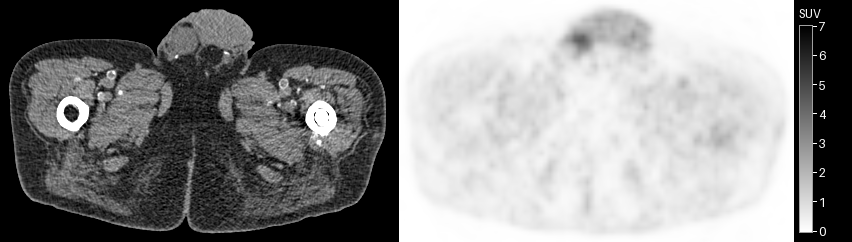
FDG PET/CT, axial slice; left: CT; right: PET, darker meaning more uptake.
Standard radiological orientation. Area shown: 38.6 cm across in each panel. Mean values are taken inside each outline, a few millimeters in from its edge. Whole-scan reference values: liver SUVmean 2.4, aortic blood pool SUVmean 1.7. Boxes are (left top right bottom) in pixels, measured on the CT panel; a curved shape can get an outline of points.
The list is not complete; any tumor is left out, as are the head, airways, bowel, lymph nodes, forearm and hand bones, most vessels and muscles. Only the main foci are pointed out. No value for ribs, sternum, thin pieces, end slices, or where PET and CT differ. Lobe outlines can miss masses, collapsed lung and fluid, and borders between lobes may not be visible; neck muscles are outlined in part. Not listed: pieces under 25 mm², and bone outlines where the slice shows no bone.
Level of the upper thighs, below the pelvic bones.
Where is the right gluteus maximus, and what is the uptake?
At (51 150 107 201); SUVmean 0.7.
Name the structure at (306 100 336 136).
Left femur, SUVmean 1.1.
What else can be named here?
Left gluteus maximus: (251 167 329 211); SUVmean 0.7
Right femur: (56 96 88 131); SUVmean 0.5
There is a focus of increased uptake in the region below the hip bones, near the midline (peak SUV 4.4 in this picture), at (176 36 186 43).